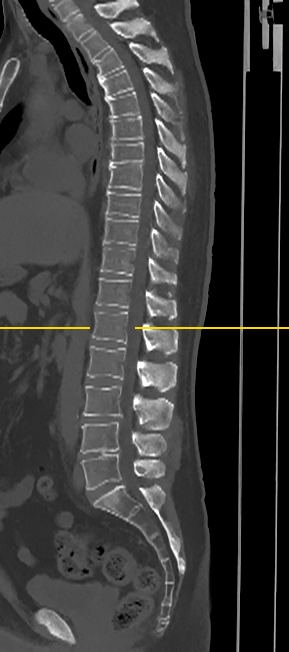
The yellow line on this side view shows where the following axial slice lies.
The line crosses the L1 vertebral body.
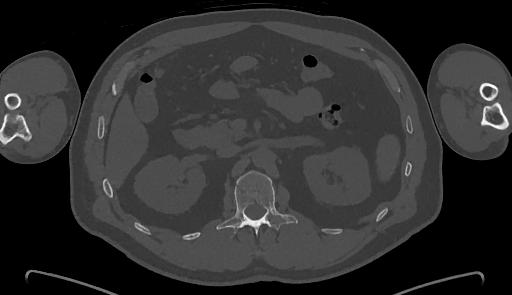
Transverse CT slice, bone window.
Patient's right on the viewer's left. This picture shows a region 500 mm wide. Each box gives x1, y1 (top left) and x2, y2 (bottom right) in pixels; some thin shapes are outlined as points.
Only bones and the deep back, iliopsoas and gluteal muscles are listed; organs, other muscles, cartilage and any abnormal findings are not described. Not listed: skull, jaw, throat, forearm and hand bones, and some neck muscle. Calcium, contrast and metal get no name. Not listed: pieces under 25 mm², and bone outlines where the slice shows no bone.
[{"structure": "L1 vertebra", "location": "outline 250,171 271,178 277,213 291,215 297,222 282,223 278,228 262,223 257,237 249,225 238,225 235,229 232,226 216,228 235,216 233,190 236,180"}, {"structure": "left 9th rib", "location": "x1=406 y1=116 x2=411 y2=134"}, {"structure": "left 10th rib", "location": "x1=405 y1=162 x2=411 y2=177"}, {"structure": "left 11th rib", "location": "x1=375 y1=209 x2=387 y2=221"}, {"structure": "left 12th rib", "location": "x1=321 y1=229 x2=341 y2=234"}, {"structure": "right 9th rib", "location": "x1=98 y1=118 x2=103 y2=138"}, {"structure": "right 10th rib", "location": "x1=103 y1=179 x2=113 y2=198"}, {"structure": "right 11th rib", "location": "x1=135 y1=222 x2=150 y2=234"}, {"structure": "right 12th rib", "location": "x1=182 y1=232 x2=200 y2=239"}, {"structure": "left deep back muscles", "location": "x1=261 y1=226 x2=356 y2=265"}, {"structure": "right deep back muscles", "location": "x1=163 y1=232 x2=251 y2=268"}, {"structure": "right psoas", "location": "x1=224 y1=199 x2=230 y2=209"}]